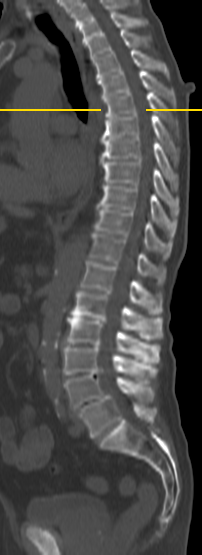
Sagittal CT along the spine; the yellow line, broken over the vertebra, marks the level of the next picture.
The slice is at T6.
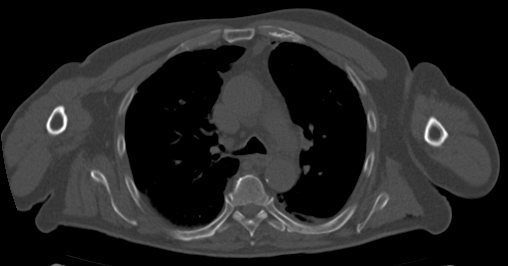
Axial CT, bone window.
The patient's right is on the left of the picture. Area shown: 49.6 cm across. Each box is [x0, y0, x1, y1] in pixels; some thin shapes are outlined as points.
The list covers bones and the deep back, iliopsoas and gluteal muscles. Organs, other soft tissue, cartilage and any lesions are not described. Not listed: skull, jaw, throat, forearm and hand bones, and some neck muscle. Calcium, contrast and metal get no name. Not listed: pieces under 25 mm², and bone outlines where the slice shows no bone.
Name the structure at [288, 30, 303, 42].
Left 3rd rib.
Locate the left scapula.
Outline 381,193 387,195 386,203 358,231 358,224 368,216.
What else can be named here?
Right 5th rib: [118, 135, 125, 156]
Part of T7: [269, 220, 283, 230] and [257, 211, 267, 216] and [234, 211, 242, 217]
Left 6th rib: [363, 152, 373, 176]
Right humerus: [46, 105, 67, 136]
Left 7th rib: outline 270,198 288,218 312,228 328,223 352,206 356,207 336,230 300,233 288,230 268,212 266,204
Left deep back muscles: [257, 224, 287, 240]
Left humerus: [424, 117, 448, 147]
Right scapula: outline 92,170 97,170 104,175 115,206 126,218 134,221 134,224 125,220 114,210 106,188 93,180
Left 4th rib: [346, 67, 365, 93]
Right 7th rib: outline 227,197 233,210 213,234 188,240 174,236 174,231 192,231 213,222 223,212
Right deep back muscles: [217, 224, 247, 242]
Right 6th rib: [126, 177, 142, 210]
T6 vertebra: [229, 175, 267, 205] and [234, 217, 265, 236]
Right 4th rib: [118, 87, 133, 114]
Right 3rd rib: [169, 43, 185, 56]
Left 5th rib: [368, 111, 376, 131]
Sternum: [223, 27, 254, 42]